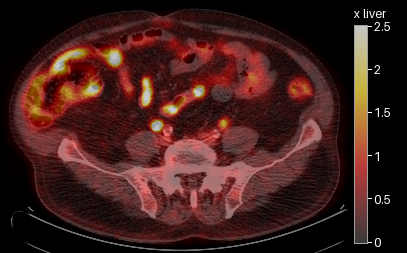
18F-FDG PET/CT, axial view; fused image.
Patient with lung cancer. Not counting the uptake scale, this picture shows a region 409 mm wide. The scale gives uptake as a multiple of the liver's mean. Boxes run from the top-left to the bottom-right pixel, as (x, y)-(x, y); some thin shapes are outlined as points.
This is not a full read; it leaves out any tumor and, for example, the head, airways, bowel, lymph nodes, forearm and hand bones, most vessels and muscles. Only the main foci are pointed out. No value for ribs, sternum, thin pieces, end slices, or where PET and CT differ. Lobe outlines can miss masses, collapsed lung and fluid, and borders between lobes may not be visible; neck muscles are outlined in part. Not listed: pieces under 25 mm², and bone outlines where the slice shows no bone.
The slice passes through the pelvis.
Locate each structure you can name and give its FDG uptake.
Left iliac artery at (212, 129)-(219, 137). Right iliac artery: (163, 125)-(172, 135). The left iliac vein is at (199, 132)-(215, 146). Right iliac vein at (160, 136)-(169, 145). Left deep back muscles, (199, 196)-(222, 222), mean uptake 0.3 times the liver's. The right deep back muscles are at (159, 195)-(188, 223), mean uptake 0.4 times the liver's. Left gluteus maximus: (248, 200)-(267, 208). Right gluteus maximus: (124, 210)-(140, 217). The left gluteus medius is at (246, 145)-(314, 197), mean uptake 0.3 times the liver's. Right gluteus medius, (67, 164)-(138, 204), mean uptake 0.3 times the liver's. Left psoas, (222, 127)-(255, 153), mean uptake 0.3 times the liver's. Left iliacus at outline (298, 125) (300, 132) (296, 142) (283, 154) (260, 163) (249, 163) (246, 160) (259, 151) (279, 148) (292, 136). Right psoas, (127, 132)-(157, 161), mean uptake 0.4 times the liver's. Right iliacus: (99, 161)-(131, 169). The left ilium is at outline (311, 119) (319, 129) (319, 139) (252, 174) (241, 192) (241, 203) (227, 218) (225, 199) (244, 166) (261, 167) (282, 158) (297, 144) (304, 124), mean uptake 0.5 times the liver's. The right ilium is at outline (64, 138) (73, 141) (84, 157) (110, 171) (120, 173) (135, 168) (155, 200) (154, 217) (141, 209) (138, 193) (125, 178) (77, 161) (64, 160) (58, 154), mean uptake 0.6 times the liver's. Sacrum (136, 157)-(244, 191): mean uptake 0.5 times the liver's. Vertebra: (167, 139)-(214, 159) and (206, 187)-(216, 192) and (190, 192)-(196, 206).
There is increased uptake outside the named organs at (54, 51)-(82, 70), (108, 52)-(120, 64), (143, 80)-(150, 104), (86, 85)-(98, 93), (152, 121)-(161, 130) and (194, 87)-(203, 95) (highest among them: peak above 2.5 times the liver's mean, the top of the scale).